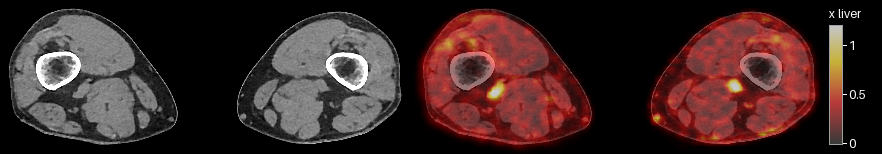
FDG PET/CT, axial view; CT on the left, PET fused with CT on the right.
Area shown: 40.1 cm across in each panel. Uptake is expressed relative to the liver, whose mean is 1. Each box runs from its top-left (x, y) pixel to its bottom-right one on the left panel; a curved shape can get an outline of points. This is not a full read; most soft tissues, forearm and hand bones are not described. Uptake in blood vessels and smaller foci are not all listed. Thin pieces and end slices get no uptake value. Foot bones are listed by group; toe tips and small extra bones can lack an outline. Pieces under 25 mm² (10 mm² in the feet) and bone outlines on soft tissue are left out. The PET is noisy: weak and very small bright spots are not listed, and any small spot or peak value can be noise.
The slice passes through the thighs.
| Structure | Location | Uptake |
|---|---|---|
| left femur | (326, 51) to (368, 90) | mean uptake 0.1 times the liver's |
| right femur | (35, 51) to (80, 88) | mean uptake 0.1 times the liver's |
A focus of increased uptake lies in the right thigh, at (75, 85) to (88, 98); peak above 1.2 times the liver's mean, the top of the scale. A focus of increased uptake lies in the left thigh, at (314, 80) to (326, 91); peak above 1.2 times the liver's mean, the top of the scale. A blood vessel, other physiologic uptake, inflammation or a lesion can look like this.